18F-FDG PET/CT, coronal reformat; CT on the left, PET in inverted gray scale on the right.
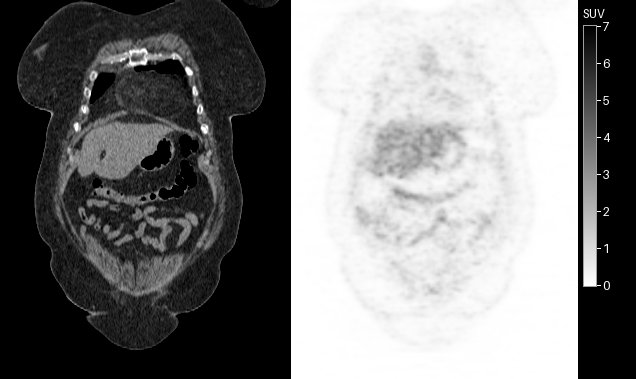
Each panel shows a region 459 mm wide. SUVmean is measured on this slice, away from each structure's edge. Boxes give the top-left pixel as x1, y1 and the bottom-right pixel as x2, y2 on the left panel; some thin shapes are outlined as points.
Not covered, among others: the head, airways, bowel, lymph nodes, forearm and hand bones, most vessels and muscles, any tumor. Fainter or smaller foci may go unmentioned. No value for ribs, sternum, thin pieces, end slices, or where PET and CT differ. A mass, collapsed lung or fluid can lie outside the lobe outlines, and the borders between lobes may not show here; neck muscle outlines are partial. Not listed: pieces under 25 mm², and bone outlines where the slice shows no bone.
The plane lies in the front part of the trunk.
The liver is at x1=78 y1=122 x2=172 y2=179, SUVmean 2.2. Right middle lobe at x1=91 y1=77 x2=113 y2=102. Left upper lobe: x1=154 y1=60 x2=179 y2=72. The right upper lobe is at x1=96 y1=75 x2=110 y2=82. The stomach is at x1=139 y1=139 x2=174 y2=172, SUVmean 1.1, below the liver. The sternum is at x1=128 y1=49 x2=147 y2=65. Right ribs: x1=90 y1=71 x2=95 y2=80 and x1=84 y1=88 x2=90 y2=97 and x1=81 y1=107 x2=86 y2=112 and x1=76 y1=124 x2=78 y2=130. The left ribs are at x1=172 y1=54 x2=180 y2=59 and x1=185 y1=68 x2=191 y2=76 and x1=192 y1=86 x2=196 y2=95 and x1=196 y1=105 x2=201 y2=113 and x1=201 y1=124 x2=207 y2=132.